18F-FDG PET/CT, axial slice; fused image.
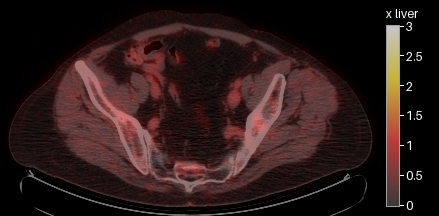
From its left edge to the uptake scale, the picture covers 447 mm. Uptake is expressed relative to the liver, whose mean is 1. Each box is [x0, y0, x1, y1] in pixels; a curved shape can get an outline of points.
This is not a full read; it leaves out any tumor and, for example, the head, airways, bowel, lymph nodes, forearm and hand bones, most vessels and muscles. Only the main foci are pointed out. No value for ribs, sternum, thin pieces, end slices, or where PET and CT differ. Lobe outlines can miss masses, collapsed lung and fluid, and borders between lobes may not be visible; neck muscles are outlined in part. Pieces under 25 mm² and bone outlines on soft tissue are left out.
Pelvic level.
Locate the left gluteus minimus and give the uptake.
Outline 295,75 303,77 297,105 282,124 272,129 273,122 285,106 289,83; about 0.3 x liver.
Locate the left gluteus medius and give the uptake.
At [264, 76, 333, 149]; about 0.3 x liver.
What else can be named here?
Right gluteus medius: [55, 82, 122, 151]; about 0.3 x liver
Left external iliac artery: [233, 79, 240, 88]
Right gluteus maximus: outline 69,138 89,141 114,154 148,179 154,188 130,183 82,158 68,147 66,141; about 0.3 x liver
Left gluteus maximus: outline 310,137 316,137 317,142 314,151 306,157 277,165 245,184 234,187 230,185 267,154; about 0.3 x liver
Sacrum: outline 145,132 161,154 161,162 167,172 172,172 176,163 194,163 214,170 230,157 233,159 233,171 224,181 207,181 195,185 190,191 180,182 157,179 149,168; about 0.3 x liver
Right iliac bone: outline 77,61 82,61 95,76 107,100 135,119 143,130 142,138 147,153 146,172 142,173 132,163 116,125 92,102 84,81 75,68; about 0.5 x liver
Right gluteus minimus: outline 72,75 80,79 89,98 110,123 86,110 72,87
Right paraspinal muscles: [168, 183, 182, 188]
Left iliac bone: outline 277,74 282,75 285,82 280,111 245,165 234,174 234,160 245,140 246,121; about 0.5 x liver
Left iliopsoas muscle: [239, 60, 288, 106]; about 0.3 x liver
Left external iliac vein: [228, 89, 239, 107]
Right iliac vein: [150, 82, 159, 98]
Right iliopsoas muscle: [95, 70, 147, 113]; about 0.4 x liver
Right external iliac artery: [146, 76, 152, 82]